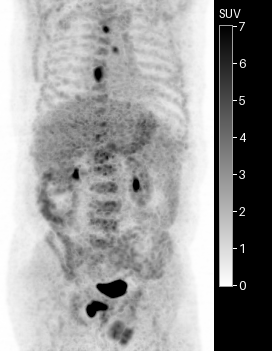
FDG PET of the trunk, maximum intensity projection, right anterior oblique view, rotated 25°, from the shoulders to the upper thighs; darker means more uptake.
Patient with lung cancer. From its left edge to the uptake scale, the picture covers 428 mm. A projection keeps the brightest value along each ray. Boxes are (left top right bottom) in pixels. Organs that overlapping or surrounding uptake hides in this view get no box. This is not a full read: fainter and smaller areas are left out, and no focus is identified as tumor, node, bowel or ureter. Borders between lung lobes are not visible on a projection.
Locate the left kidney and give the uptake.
At (122 152 155 216); peak above SUV 7, the top of the scale.
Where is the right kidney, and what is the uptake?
At (51 142 94 197); peak above SUV 7, the top of the scale.
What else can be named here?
Urinary bladder: (94 277 132 303); peak above SUV 7, the top of the scale
Liver: (32 96 156 180); projected value about SUV 3.0
A focus of increased uptake lies in the chest, right of the midline, at (93 65 109 83); peak above SUV 7, the top of the scale. There is a focus of increased uptake in the chest, right of the midline (peak above SUV 7, the top of the scale), at (100 25 112 33). Focal uptake in the chest, near the midline, at (110 46 119 54): peak SUV 5.9 in this picture. A focus of increased uptake lies in the region below the hip bones, right of the midline, at (110 322 123 339); peak SUV 5.4 in this picture. Focal uptake in the region below the hip bones, near the midline, at (119 328 133 344): peak SUV 5.4 in this picture. There is a focus of increased uptake over the right lower lobe (peak SUV 3.6 in this picture), at (77 96 81 101).
Further areas of uptake project over the abdomen or pelvis at (84 299 109 323), (40 199 63 224) and (43 172 55 182); highest among them: peak above SUV 7, the top of the scale.